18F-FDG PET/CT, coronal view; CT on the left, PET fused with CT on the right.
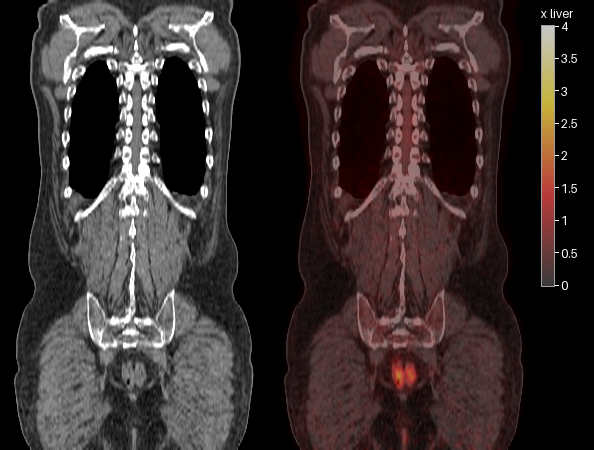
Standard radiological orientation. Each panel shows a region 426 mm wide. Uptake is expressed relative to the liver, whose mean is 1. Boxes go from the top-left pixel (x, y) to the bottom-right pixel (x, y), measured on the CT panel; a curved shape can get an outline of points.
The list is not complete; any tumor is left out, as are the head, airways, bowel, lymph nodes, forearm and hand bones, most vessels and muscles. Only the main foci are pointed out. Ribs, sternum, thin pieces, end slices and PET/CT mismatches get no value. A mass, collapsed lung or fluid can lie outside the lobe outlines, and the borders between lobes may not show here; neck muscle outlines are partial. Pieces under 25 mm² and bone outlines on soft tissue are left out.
The plane lies in the back part of the trunk.
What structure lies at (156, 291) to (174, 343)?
Left ilium, mean uptake 0.5 times the liver's.
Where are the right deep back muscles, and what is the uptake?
At (85, 206) to (129, 315) and (112, 28) to (132, 61); mean uptake 0.4 times the liver's.
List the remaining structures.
Right gluteus medius: (72, 297) to (84, 324)
Right ribs: (84, 47) to (111, 58) and (108, 59) to (117, 68) and (73, 66) to (83, 80) and (117, 75) to (122, 86) and (67, 87) to (74, 99) and (119, 91) to (125, 102) and (120, 106) to (126, 121) and (64, 109) to (70, 121) and (117, 128) to (123, 136) and (62, 131) to (68, 146) and (115, 147) to (121, 155) and (63, 156) to (68, 168) and outline (111, 178) (116, 178) (113, 186) (110, 187) (110, 190) (106, 196) (103, 196) (102, 199) (100, 199) (99, 202) (97, 202) (95, 205) (101, 191) (103, 190) (103, 187) (106, 186) and (64, 187) to (70, 196) and (75, 209) to (89, 221)
Right ilium: (87, 291) to (104, 340); mean uptake 0.5 times the liver's
Sacrum: (99, 309) to (163, 346); mean uptake 0.5 times the liver's
Left gluteus maximus: (163, 319) to (231, 449); mean uptake 0.3 times the liver's
Vertebrae (parts of 15 levels): (133, 28) to (136, 36) and (134, 41) to (137, 52) and (114, 50) to (118, 52) and (131, 53) to (141, 65) and (119, 62) to (154, 77) and (125, 75) to (132, 90) and (141, 75) to (149, 86) and (128, 97) to (131, 108) and (141, 97) to (146, 111) and (127, 116) to (132, 127) and (142, 116) to (146, 124) and (125, 128) to (131, 143) and (141, 128) to (148, 143) and (122, 147) to (130, 161) and (140, 147) to (149, 165) and (119, 166) to (151, 193) and (119, 184) to (124, 199) and (144, 187) to (148, 199) and (124, 197) to (138, 215) and (119, 209) to (123, 218) and (144, 209) to (146, 215) and (129, 219) to (135, 236) and (130, 244) to (134, 265) and (130, 266) to (133, 286) and (130, 287) to (134, 305); mean uptake 0.5 times the liver's
Right gluteus maximus: (40, 316) to (106, 449); mean uptake 0.3 times the liver's
Left ribs: (166, 44) to (189, 52) and (155, 59) to (162, 68) and (189, 62) to (200, 71) and (151, 75) to (157, 83) and (199, 78) to (206, 90) and (148, 94) to (154, 102) and (203, 100) to (208, 115) and (148, 109) to (154, 121) and (205, 128) to (212, 143) and (150, 131) to (157, 140) and (152, 153) to (158, 161) and (207, 156) to (212, 168) and (155, 178) to (167, 193) and (202, 184) to (207, 199) and (182, 209) to (195, 218)
Left gluteus medius: (176, 297) to (198, 330); mean uptake 0.2 times the liver's
Left scapula: outline (205, 12) (212, 12) (211, 21) (208, 21) (207, 24) (195, 31) (194, 40) (195, 46) (199, 47) (199, 52) (205, 59) (206, 71) (205, 68) (202, 68) (199, 53) (193, 46) (189, 31) (174, 30) (171, 27) (171, 25) (196, 25) (197, 22) (202, 21)
Right scapula: outline (61, 16) (68, 16) (69, 21) (77, 25) (78, 28) (99, 28) (101, 25) (99, 30) (84, 30) (78, 37) (74, 58) (69, 59) (70, 74) (66, 80) (64, 80) (64, 62) (68, 53) (75, 49) (77, 41) (74, 31) (62, 24)
Right lower lobe: (69, 62) to (117, 196); mean uptake 0.2 times the liver's
Left deep back muscles: (137, 191) to (181, 315) and (139, 28) to (159, 61); mean uptake 0.3 times the liver's
Left lower lobe: (156, 56) to (205, 193); mean uptake 0.2 times the liver's
Further areas of uptake in the abdomen or pelvis: (128, 372) to (130, 380); peak uptake 2.2 times the liver's mean.